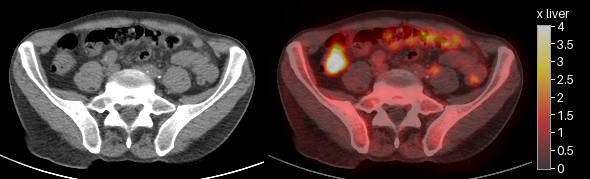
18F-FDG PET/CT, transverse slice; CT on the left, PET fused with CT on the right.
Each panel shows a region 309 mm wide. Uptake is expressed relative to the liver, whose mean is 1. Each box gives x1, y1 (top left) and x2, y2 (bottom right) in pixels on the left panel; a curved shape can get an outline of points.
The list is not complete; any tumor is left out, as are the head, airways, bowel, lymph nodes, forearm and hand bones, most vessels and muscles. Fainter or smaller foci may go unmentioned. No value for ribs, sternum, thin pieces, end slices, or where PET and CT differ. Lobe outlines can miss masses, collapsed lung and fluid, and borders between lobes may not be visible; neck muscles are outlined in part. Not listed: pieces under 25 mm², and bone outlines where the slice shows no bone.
The slice passes through the pelvis.
Structures:
- Left iliac artery: x1=146 y1=65 x2=161 y2=77
- Right iliac artery: x1=103 y1=51 x2=116 y2=63
- Left iliac vein: x1=138 y1=66 x2=152 y2=77
- Right iliac vein: x1=105 y1=64 x2=116 y2=74
- Left deep back muscles: x1=134 y1=131 x2=152 y2=156; mean uptake 0.6 times the liver's
- Right deep back muscles: x1=102 y1=128 x2=124 y2=154; mean uptake 0.6 times the liver's
- Right gluteus maximus: x1=68 y1=139 x2=77 y2=146
- Left gluteus medius: outline 243,76 248,78 247,88 227,113 198,138 181,141 181,132 227,95; mean uptake 0.4 times the liver's
- Right gluteus medius: outline 17,71 51,105 73,121 79,131 77,136 53,128 40,115 18,83; mean uptake 0.5 times the liver's
- Left psoas: x1=162 y1=67 x2=189 y2=91; mean uptake 0.4 times the liver's
- Left iliacus: outline 218,84 219,86 216,91 204,100 194,103 188,103 183,100 185,97 198,94
- Right psoas: x1=75 y1=63 x2=102 y2=89; mean uptake 0.6 times the liver's
- Right iliacus: x1=55 y1=90 x2=80 y2=99
- Left ilium: outline 232,47 239,48 245,55 238,78 213,103 182,126 172,147 159,155 155,139 162,125 178,107 202,103 216,92 226,75; mean uptake 1.1 times the liver's
- Right ilium: outline 25,42 32,44 39,74 47,87 63,100 80,102 94,120 100,139 97,152 90,151 84,145 83,135 75,121 43,92 25,70 19,51 20,45; mean uptake 1.1 times the liver's
- Sacrum: x1=87 y1=82 x2=175 y2=131; mean uptake 1.1 times the liver's
- Vertebra: x1=125 y1=70 x2=141 y2=75
There is increased uptake outside the named organs at x1=58 y1=43 x2=79 y2=73, x1=152 y1=32 x2=190 y2=45 and x1=118 y1=33 x2=122 y2=38 (highest among them: peak above 4 times the liver's mean, the top of the scale).